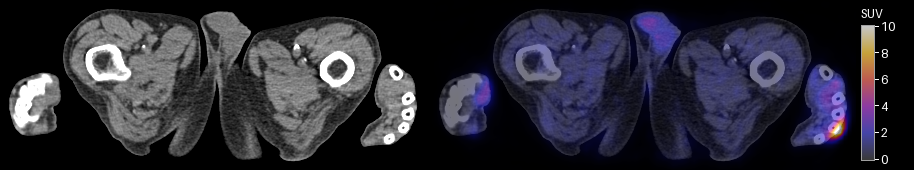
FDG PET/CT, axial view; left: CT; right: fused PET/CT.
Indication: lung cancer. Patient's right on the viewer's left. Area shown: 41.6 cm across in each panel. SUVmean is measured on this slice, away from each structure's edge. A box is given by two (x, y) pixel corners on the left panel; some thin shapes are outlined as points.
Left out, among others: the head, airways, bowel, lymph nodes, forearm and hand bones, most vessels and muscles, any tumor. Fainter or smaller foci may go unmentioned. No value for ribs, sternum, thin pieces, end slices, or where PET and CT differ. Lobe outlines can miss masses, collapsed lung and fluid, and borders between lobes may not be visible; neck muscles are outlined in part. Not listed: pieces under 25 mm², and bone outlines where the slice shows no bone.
Level of the upper thighs, below the pelvic bones.
Left gluteus maximus, (294, 99)-(335, 138), SUVmean about 0.7. Right gluteus maximus (105, 94)-(154, 138): SUVmean about 0.9. The left femur is at (320, 51)-(354, 87), SUVmean about 0.7. The right femur is at (85, 44)-(130, 80), SUVmean about 0.7.
Focal uptake in or next to an elbow, forearm or hand, at (397, 117)-(415, 139): peak over SUV 10, where the scale ends.